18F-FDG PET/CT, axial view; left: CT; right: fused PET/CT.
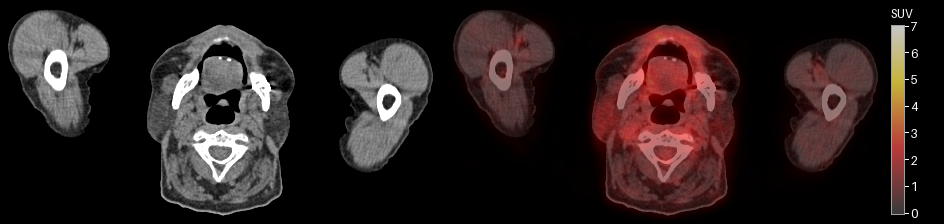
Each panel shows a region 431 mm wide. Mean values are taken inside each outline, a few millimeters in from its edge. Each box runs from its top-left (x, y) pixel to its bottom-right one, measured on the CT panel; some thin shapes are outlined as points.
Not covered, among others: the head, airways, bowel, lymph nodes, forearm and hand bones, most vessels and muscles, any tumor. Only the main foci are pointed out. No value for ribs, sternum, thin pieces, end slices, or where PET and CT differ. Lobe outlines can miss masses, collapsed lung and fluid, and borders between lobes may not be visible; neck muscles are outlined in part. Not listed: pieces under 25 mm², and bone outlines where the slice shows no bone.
Level of the upper cervical spine.
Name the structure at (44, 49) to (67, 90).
Right humerus, SUVmean 0.7.
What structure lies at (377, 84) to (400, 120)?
Left humerus, SUVmean 0.6.
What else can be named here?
Cervical vertebra: (194, 131) to (247, 181); SUVmean 1.5